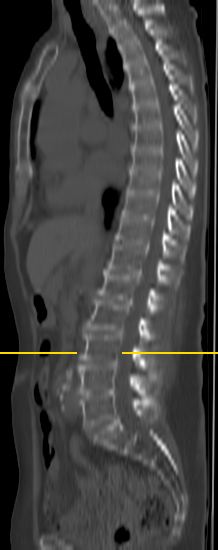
The yellow line on this side view shows where the following axial slice lies.
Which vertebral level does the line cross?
Level: L3.
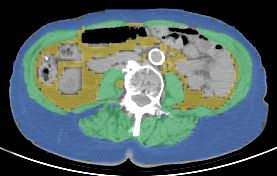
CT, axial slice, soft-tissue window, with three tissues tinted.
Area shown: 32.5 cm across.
Tissue areas on this L3 slice:
Green: skeletal muscle, 106 cm²
Blue: subcutaneous fat, 163 cm²
Yellow: visceral fat, 57 cm²